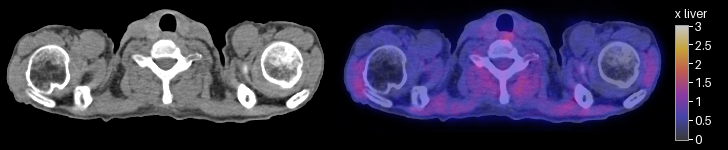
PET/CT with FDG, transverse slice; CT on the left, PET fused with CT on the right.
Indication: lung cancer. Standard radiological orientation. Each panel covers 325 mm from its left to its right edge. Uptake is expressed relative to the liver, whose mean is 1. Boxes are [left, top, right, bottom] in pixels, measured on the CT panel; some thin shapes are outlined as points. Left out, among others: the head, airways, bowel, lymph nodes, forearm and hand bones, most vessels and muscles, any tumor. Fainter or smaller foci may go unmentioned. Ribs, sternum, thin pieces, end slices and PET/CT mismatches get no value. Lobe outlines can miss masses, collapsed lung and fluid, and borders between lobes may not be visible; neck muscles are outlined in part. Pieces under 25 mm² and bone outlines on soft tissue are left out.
The slice passes through the lower neck.
The left thyroid lobe is at [178, 23, 185, 34]. The right thyroid lobe is at [148, 23, 159, 38]. The left deep back muscles (part) are at [174, 81, 195, 101], mean uptake 1.2 times the liver's. The right deep back muscles (part) are at [134, 77, 156, 96], mean uptake 1.0 times the liver's. Left clavicle, [237, 84, 255, 107], mean uptake 0.6 times the liver's. The right clavicle is at [74, 86, 91, 106]. Left humerus, [261, 42, 302, 88], mean uptake 0.3 times the liver's. Right humerus, [26, 45, 69, 95], mean uptake 0.3 times the liver's. Left scapula: [287, 90, 307, 107]. Right scapula: [27, 90, 54, 106]. Cervical vertebrae (parts of two levels) at [153, 41, 175, 50] and outline 176,48 183,57 194,53 201,56 170,77 167,87 172,98 165,103 162,79 149,66 137,63 133,56 149,57 160,70 167,71 179,59 176,56 154,56 151,51 169,54.